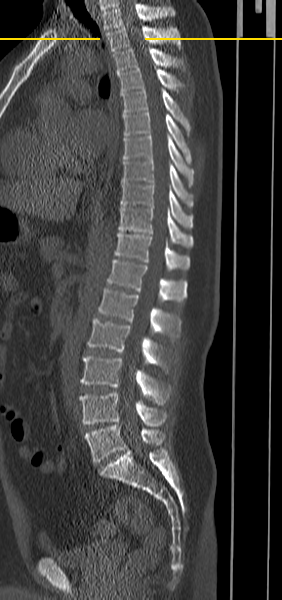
Sagittal CT along the spine; the yellow line, broken over the vertebra, marks the level of the next picture.
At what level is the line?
Level: T2.
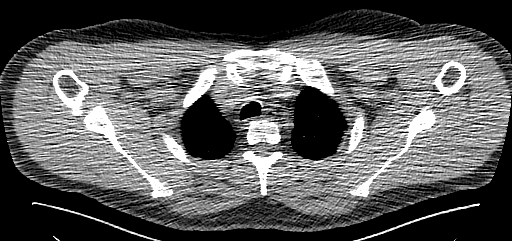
Transverse CT slice, soft-tissue window.
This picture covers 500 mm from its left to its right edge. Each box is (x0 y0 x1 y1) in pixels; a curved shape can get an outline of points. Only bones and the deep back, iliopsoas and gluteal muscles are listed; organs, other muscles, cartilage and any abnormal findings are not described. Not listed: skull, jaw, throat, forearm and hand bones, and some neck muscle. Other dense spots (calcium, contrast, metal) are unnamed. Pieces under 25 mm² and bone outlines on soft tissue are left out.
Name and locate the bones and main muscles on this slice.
T2: (248 121 279 143) and outline 244,153 260,159 267,159 274,153 280,153 280,157 268,165 265,173 265,194 261,194 257,165 244,158. Left rib 1 at (301 61 333 92). Left rib 2 at (349 115 364 149). Right rib 1: outline 208,68 216,70 211,84 202,94 184,106 184,98 200,78 200,73. The right rib 2 is at (164 135 187 161). Sternum at (225 50 292 70). The left clavicle is at (278 66 293 82). The right clavicle is at (223 63 242 82). Left humerus at (434 61 465 95). Right humerus at (53 69 88 115). The left scapula is at outline 424,106 432,111 433,124 419,132 408,148 373,180 367,194 353,194 351,191 356,186 402,149 410,121. The right scapula is at outline 96,106 104,108 122,148 143,170 169,187 170,194 153,195 147,180 128,159 103,134 87,128 84,118. The left paraspinal muscles are at (269 164 300 195). Right paraspinal muscles at (224 164 257 194).